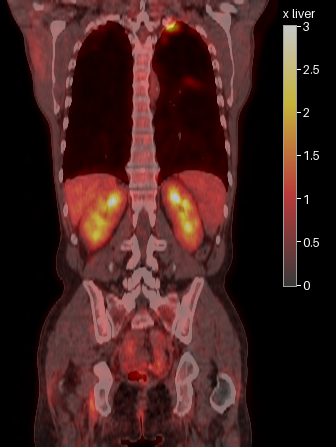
PET/CT with FDG, coronal slice; fused image.
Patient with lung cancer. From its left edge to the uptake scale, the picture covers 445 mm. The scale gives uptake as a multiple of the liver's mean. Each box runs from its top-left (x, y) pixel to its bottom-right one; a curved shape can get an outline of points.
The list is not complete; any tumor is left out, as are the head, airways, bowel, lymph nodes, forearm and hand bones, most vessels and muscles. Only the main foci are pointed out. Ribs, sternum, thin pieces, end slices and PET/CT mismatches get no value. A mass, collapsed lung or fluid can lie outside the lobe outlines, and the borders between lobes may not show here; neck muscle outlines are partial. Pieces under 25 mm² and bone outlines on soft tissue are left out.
The plane lies in the back part of the trunk.
Left kidney (163, 184) to (202, 249): mean uptake 1.7 times the liver's. The right kidney is at (80, 188) to (120, 249), mean uptake 1.7 times the liver's. Liver (67, 175) to (115, 227): here 1.1 times the whole liver's mean. The left lower lobe is at (156, 75) to (227, 187), mean uptake 0.3 times the liver's. Right lower lobe, (63, 75) to (132, 180), mean uptake 0.2 times the liver's. Left upper lobe (153, 22) to (214, 90): mean uptake 0.2 times the liver's. Right upper lobe (72, 22) to (132, 93): mean uptake 0.2 times the liver's. Spleen, (180, 169) to (224, 237), mean uptake 0.9 times the liver's. The aorta is at (149, 72) to (160, 105). The left deep back muscles are at (147, 0) to (163, 18), mean uptake 0.7 times the liver's. Right deep back muscles, (120, 0) to (137, 18), mean uptake 0.5 times the liver's. Left gluteus maximus at (234, 347) to (237, 365). The right gluteus maximus is at (60, 416) to (74, 446) and (48, 338) to (56, 368) and (50, 372) to (54, 380), mean uptake 0.3 times the liver's. Left gluteus medius (196, 288) to (235, 374): mean uptake 0.3 times the liver's. Right gluteus medius, (55, 288) to (90, 368), mean uptake 0.3 times the liver's. Left psoas: (159, 209) to (169, 237). Right psoas at (117, 213) to (129, 243). Left hip bone, (173, 353) to (198, 415), mean uptake 0.4 times the liver's. Left ilium (175, 278) to (203, 343): mean uptake 0.5 times the liver's. Right ilium, (83, 281) to (109, 343), mean uptake 0.6 times the liver's. The right hip bone is at (94, 363) to (112, 415), mean uptake 0.4 times the liver's. The sacrum is at (150, 294) to (180, 333) and (105, 294) to (134, 337) and (132, 313) to (153, 327), mean uptake 0.6 times the liver's. Right clavicle at (68, 0) to (74, 2). The left femur is at (210, 375) to (235, 412), mean uptake 0.1 times the liver's. Left humerus at (234, 0) to (243, 5). Right humerus at (34, 3) to (42, 8). Left scapula outline (222, 3) (231, 3) (231, 5) (232, 6) (234, 6) (234, 8) (235, 9) (235, 12) (231, 12) (230, 13) (230, 24) (229, 25) (229, 37) (230, 38) (230, 43) (231, 44) (231, 52) (232, 53) (232, 62) (233, 63) (233, 74) (232, 75) (232, 80) (234, 81) (234, 87) (232, 88) (232, 102) (231, 103) (231, 105) (229, 105) (229, 103) (228, 102) (228, 97) (230, 96) (230, 91) (231, 90) (231, 88) (230, 87) (230, 81) (231, 80) (232, 75) (233, 74) (233, 66) (231, 62) (231, 56) (230, 55) (230, 47) (228, 43) (228, 38) (227, 37) (227, 34) (225, 33) (225, 28) (224, 27) (222, 27) (222, 25) (221, 24) (219, 24) (219, 22) (217, 21) (217, 19) (216, 18) (213, 18) (213, 16) (212, 15) (210, 15) (210, 13) (209, 12) (207, 12) (207, 9) (206, 8) (206, 6) (210, 6) (210, 8) (211, 9) (211, 12) (212, 13) (217, 13) (218, 12) (218, 9) (220, 8) (220, 6) (222, 5): mean uptake 0.3 times the liver's. Right scapula, outline (51, 19) (63, 19) (63, 21) (65, 22) (64, 27) (62, 28) (62, 30) (60, 31) (60, 33) (58, 34) (58, 37) (56, 37) (55, 38) (55, 49) (54, 50) (54, 62) (53, 63) (53, 68) (52, 69) (52, 71) (54, 75) (54, 83) (53, 84) (53, 87) (55, 88) (55, 93) (53, 94) (53, 96) (54, 97) (55, 102) (56, 103) (58, 103) (58, 112) (54, 112) (54, 103) (53, 102) (53, 94) (52, 93) (50, 93) (50, 88) (52, 88) (53, 87) (53, 81) (52, 80) (52, 63) (53, 62) (53, 38) (52, 37) (52, 34) (51, 33) (51, 31) (50, 30) (50, 22) (51, 21), mean uptake 0.4 times the liver's. Vertebrae (parts of 17 levels) (140, 0) to (144, 12) and (137, 13) to (148, 21) and (123, 16) to (139, 30) and (146, 19) to (159, 30) and (133, 38) to (152, 55) and (133, 53) to (150, 71) and (133, 69) to (148, 83) and (132, 84) to (148, 99) and (132, 100) to (150, 115) and (132, 116) to (151, 130) and (131, 131) to (153, 149) and (129, 150) to (155, 165) and (128, 169) to (156, 187) and (130, 191) to (156, 208) and (133, 213) to (137, 224) and (149, 213) to (154, 224) and (121, 234) to (139, 265) and (146, 234) to (166, 265) and (127, 256) to (132, 268) and (152, 256) to (157, 271) and (110, 263) to (112, 271) and (128, 269) to (154, 290) and (123, 278) to (126, 287) and (156, 278) to (159, 287) and (141, 284) to (155, 299) and (127, 288) to (139, 299): mean uptake 0.7 times the liver's. Right ribs: outline (105, 16) (118, 16) (119, 21) (105, 21) (104, 24) (97, 24) (96, 27) (91, 27) (90, 30) (86, 30) (91, 22) (96, 22) (97, 19) (104, 19) and (129, 34) to (133, 43) and (74, 41) to (80, 52) and (69, 59) to (74, 68) and (66, 78) to (71, 87) and (65, 97) to (70, 108) and (64, 119) to (67, 130) and (61, 141) to (64, 152) and (59, 169) to (62, 180) and (64, 206) to (66, 215) and (71, 234) to (76, 243). Left ribs: (162, 19) to (169, 24) and (197, 25) to (205, 37) and (152, 34) to (156, 43) and (208, 44) to (215, 55) and (212, 63) to (218, 71) and (215, 78) to (221, 87) and (217, 97) to (223, 105) and (221, 116) to (225, 127) and (225, 141) to (229, 152) and (228, 172) to (231, 183) and (224, 206) to (227, 215) and (217, 238) to (218, 243).
On PET there is increased uptake at (170, 191) to (188, 208), (180, 213) to (186, 218) and (184, 222) to (191, 230), in or next to the left kidney (brightest of these: peak above 3 times the liver's mean, the top of the scale). Increased uptake in or close to the right kidney lies at (93, 231) to (99, 240), (94, 216) to (103, 227) and (106, 194) to (118, 208); brightest of these: peak above 3 times the liver's mean, the top of the scale.
A focus of increased uptake lies in the chest, left of the midline, next to the left upper lobe and a left rib, at (165, 22) to (178, 30); peak uptake 2.4 times the liver's mean.